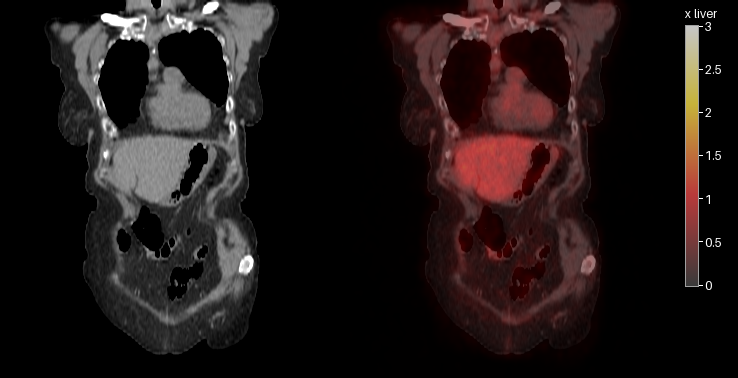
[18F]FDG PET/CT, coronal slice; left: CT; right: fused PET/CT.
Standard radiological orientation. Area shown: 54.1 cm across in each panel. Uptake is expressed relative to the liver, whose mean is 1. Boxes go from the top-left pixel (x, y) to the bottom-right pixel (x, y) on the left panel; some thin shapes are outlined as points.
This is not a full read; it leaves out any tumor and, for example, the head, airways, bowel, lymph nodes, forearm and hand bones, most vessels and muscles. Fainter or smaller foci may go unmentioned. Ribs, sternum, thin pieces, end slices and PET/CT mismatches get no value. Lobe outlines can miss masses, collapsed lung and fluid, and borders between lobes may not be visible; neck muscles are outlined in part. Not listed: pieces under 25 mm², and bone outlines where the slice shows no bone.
The plane lies in the front part of the trunk.
[{"structure": "liver", "location": "(112, 137) to (196, 202)", "uptake": "mean uptake on this slice 0.9 times the whole liver's mean"}, {"structure": "right middle lobe", "location": "(104, 87) to (143, 127)", "uptake": "mean uptake 0.2 times the liver's"}, {"structure": "left upper lobe", "location": "(159, 28) to (227, 105)", "uptake": "mean uptake 0.1 times the liver's"}, {"structure": "right upper lobe", "location": "(98, 41) to (147, 99)", "uptake": "mean uptake 0.2 times the liver's"}, {"structure": "stomach", "location": "(157, 144) to (215, 205)", "uptake": "mean uptake 0.4 times the liver's"}, {"structure": "left thyroid lobe", "location": "(158, 0) to (169, 11)"}, {"structure": "right thyroid lobe", "location": "(141, 0) to (155, 11)"}, {"structure": "myocardium", "location": "(178, 91) to (210, 127)"}, {"structure": "left ventricle", "location": "(185, 97) to (206, 124)", "uptake": "mean uptake 0.6 times the liver's"}, {"structure": "right ventricle", "location": "(148, 78) to (194, 130)", "uptake": "mean uptake 0.6 times the liver's"}, {"structure": "aorta", "location": "(146, 56) to (157, 71)"}, {"structure": "pulmonary artery", "location": "(163, 69) to (180, 77)"}, {"structure": "left ilium", "location": "(240, 256) to (252, 274)"}, {"structure": "left clavicle", "location": "(167, 16) to (184, 27) and (204, 3) to (217, 11)"}, {"structure": "right clavicle", "location": "(103, 16) to (145, 30)", "uptake": "mean uptake 0.5 times the liver's"}, {"structure": "right ribs", "location": "(98, 59) to (103, 68) and (94, 75) to (98, 83) and (98, 97) to (105, 111) and (103, 119) to (113, 133)"}, {"structure": "left ribs", "location": "(205, 25) to (213, 30) and (218, 37) to (223, 46) and (223, 56) to (227, 65) and (228, 72) to (231, 83) and (227, 97) to (232, 111) and (229, 122) to (234, 136)"}]